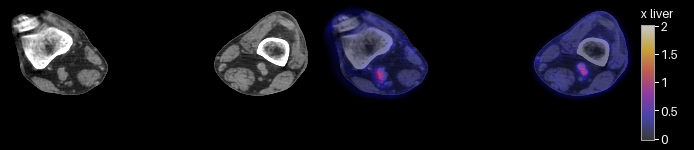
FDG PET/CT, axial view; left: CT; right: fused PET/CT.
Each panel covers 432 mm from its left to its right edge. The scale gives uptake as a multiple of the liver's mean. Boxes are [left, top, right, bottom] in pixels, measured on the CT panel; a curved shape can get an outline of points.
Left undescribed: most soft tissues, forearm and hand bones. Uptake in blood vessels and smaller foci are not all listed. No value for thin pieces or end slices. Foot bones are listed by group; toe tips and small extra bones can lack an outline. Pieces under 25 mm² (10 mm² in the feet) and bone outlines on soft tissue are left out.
The slice passes through the thighs.
Anatomy and uptake:
- Left femur: [257, 37, 288, 65]; mean uptake 0.1 times the liver's
- Right femur: [23, 27, 72, 68]; mean uptake 0.1 times the liver's
- Right patella: [17, 17, 37, 31]